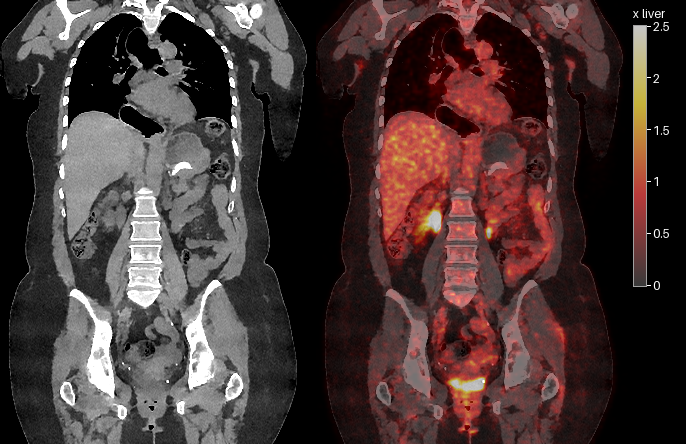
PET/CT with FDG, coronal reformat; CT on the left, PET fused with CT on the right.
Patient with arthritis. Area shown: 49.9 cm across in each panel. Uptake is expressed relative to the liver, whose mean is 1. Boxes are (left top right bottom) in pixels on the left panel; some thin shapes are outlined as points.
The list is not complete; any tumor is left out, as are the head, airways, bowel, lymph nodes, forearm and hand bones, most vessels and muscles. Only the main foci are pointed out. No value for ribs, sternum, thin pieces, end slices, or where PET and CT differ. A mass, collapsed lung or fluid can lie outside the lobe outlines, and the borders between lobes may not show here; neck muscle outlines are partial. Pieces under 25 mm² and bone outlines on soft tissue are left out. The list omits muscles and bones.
The plane lies in the middle of the trunk.
The right kidney is at (101 206 113 227) and (107 190 114 198). The liver is at (65 110 142 238), mean uptake on this slice 1.0 times the whole liver's mean. Left lower lobe, (196 101 230 124), mean uptake 0.1 times the liver's. Right lower lobe, (67 85 141 128) and (109 74 113 78), mean uptake 0.2 times the liver's. The right middle lobe is at (68 75 115 98), mean uptake 0.1 times the liver's. Left upper lobe (158 11 230 108): mean uptake 0.2 times the liver's. Right upper lobe, (71 13 139 78), mean uptake 0.2 times the liver's. Pancreas, (172 178 187 192), mean uptake 0.5 times the liver's. Stomach (165 131 209 177): mean uptake 0.3 times the liver's. Myocardium, (169 93 194 124), mean uptake 0.6 times the liver's. Left atrium (133 80 174 113): mean uptake 0.8 times the liver's. Left ventricle at (170 99 185 115). The aorta is at (145 140 162 188) and (159 41 176 57), mean uptake 0.9 times the liver's. The left iliac vein is at (158 293 174 315), mean uptake 0.7 times the liver's. Inferior vena cava: (126 149 136 175) and (134 134 138 143). Pulmonary artery, (166 61 179 72), mean uptake 0.8 times the liver's.
Increased uptake in or close to the right kidney lies at (109 211 124 232); peak above 2.5 times the liver's mean, the top of the scale.
There is also increased uptake at (170 228 174 237) (peak above 2.5 times the liver's mean, the top of the scale), outside the named organs. Uptake is also increased at (134 378 168 390) (peak above 2.5 times the liver's mean, the top of the scale).